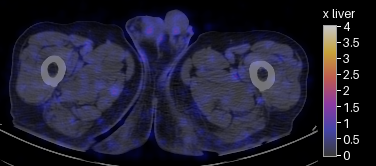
FDG PET/CT, axial view; fused image.
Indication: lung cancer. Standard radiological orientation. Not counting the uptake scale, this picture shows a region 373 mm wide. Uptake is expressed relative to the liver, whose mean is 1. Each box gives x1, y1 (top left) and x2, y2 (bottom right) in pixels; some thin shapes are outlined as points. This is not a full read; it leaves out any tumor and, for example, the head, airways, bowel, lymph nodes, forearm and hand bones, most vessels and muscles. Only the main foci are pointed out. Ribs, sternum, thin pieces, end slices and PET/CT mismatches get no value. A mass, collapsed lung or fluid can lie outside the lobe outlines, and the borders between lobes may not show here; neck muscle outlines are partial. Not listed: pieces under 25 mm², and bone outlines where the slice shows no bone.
Upper thighs.
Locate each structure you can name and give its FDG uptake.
Structures:
Left gluteus maximus: x1=222 y1=111 x2=262 y2=138; about 0.1 x liver
Right gluteus maximus: x1=47 y1=105 x2=81 y2=131; about 0.2 x liver
Left femur: x1=249 y1=61 x2=274 y2=91; about 0.1 x liver
Right femur: x1=41 y1=55 x2=65 y2=86; about 0.1 x liver